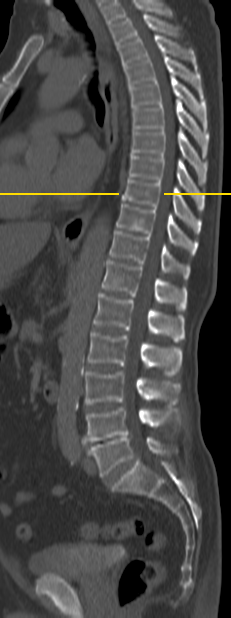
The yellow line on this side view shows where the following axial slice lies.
Level: T9.
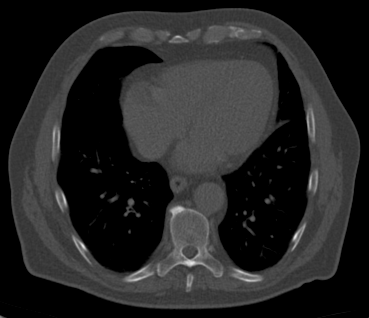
Transverse CT slice, bone window.
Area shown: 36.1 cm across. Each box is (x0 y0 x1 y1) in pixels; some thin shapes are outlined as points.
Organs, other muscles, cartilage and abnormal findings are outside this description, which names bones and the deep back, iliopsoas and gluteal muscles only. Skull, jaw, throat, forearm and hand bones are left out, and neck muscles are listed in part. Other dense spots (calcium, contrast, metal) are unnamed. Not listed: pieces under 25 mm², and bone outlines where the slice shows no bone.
| Structure | Location |
|---|---|
| part of T8 | (187 274 192 286) |
| T9 vertebra | (158 207 222 276) |
| left 6th rib | (307 109 314 142) |
| left 7th rib | (309 170 317 194) |
| left 8th rib | (290 223 305 251) |
| left 9th rib | (229 267 260 280) and (209 245 213 252) |
| right 6th rib | (52 126 58 160) |
| right 7th rib | (56 189 66 213) |
| right 8th rib | (73 237 91 263) |
| right 9th rib | (126 262 158 280) |
| sternum | (169 36 187 43) |
| left deep back muscles | (195 269 237 291) |
| right deep back muscles | (143 269 185 290) |